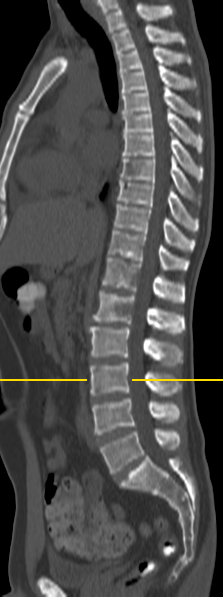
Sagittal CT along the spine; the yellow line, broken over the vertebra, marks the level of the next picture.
The line crosses the L3 vertebral body.
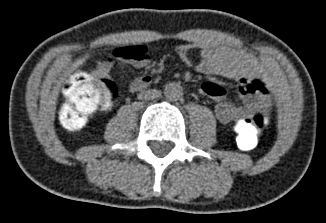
Transverse CT slice, soft-tissue window.
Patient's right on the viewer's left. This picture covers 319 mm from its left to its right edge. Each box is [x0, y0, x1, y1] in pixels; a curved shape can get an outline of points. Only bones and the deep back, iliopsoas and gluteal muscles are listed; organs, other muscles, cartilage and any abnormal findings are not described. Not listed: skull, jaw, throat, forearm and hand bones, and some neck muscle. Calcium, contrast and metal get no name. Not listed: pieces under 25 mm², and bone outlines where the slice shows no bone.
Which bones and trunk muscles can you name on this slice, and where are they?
L3 vertebra: outline 163,102 181,114 185,141 209,156 196,153 190,159 174,158 162,170 159,190 156,190 156,168 147,159 140,158 136,150 113,147 117,143 136,142 146,108. The left deep back muscles are at [165, 159, 229, 199]. The right deep back muscles are at [88, 154, 152, 196]. Left psoas at [188, 105, 215, 147]. Right psoas at [105, 103, 138, 141].